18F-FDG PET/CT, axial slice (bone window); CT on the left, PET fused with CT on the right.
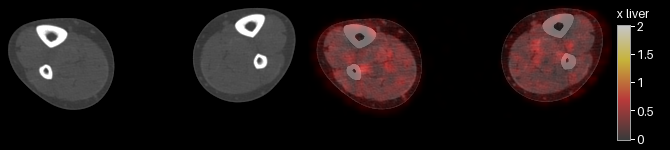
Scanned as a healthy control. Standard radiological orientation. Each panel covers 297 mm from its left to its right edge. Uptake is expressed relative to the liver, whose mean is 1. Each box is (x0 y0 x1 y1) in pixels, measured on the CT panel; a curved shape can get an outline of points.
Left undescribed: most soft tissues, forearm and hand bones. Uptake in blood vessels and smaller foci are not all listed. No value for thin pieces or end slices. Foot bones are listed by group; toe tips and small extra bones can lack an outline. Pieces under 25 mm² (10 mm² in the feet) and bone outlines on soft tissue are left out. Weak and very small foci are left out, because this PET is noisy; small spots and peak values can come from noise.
Lower legs.
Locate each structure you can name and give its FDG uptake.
Anatomy and uptake:
- Left fibula: (253 53 267 69)
- Right fibula: (38 64 52 79)
- Left tibia: (234 13 265 37); about 0.1 x liver
- Right tibia: (35 24 67 48); about 0.1 x liver